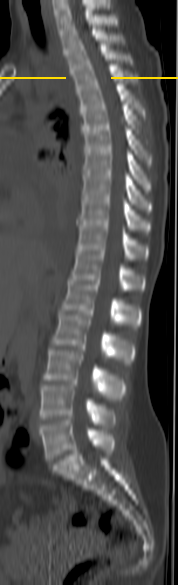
Sagittal CT along the spine; the yellow line, broken over the vertebra, marks the level of the next picture.
Level: T4.
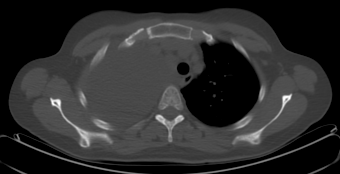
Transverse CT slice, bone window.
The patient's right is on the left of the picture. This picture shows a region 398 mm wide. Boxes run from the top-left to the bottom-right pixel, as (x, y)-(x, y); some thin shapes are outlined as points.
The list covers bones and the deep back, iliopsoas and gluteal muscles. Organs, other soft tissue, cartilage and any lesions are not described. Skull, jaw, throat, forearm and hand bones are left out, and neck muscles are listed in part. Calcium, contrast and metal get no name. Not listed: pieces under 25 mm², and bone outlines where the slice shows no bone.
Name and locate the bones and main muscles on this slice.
Anatomy:
T4 vertebra: (159, 86)-(181, 109) and (156, 116)-(183, 141)
Part of T5: (157, 115)-(163, 118) and (176, 115)-(182, 118)
Left 2nd rib: (233, 40)-(248, 57)
Left 3rd rib: (259, 85)-(264, 101)
Left 4th rib: (232, 115)-(252, 129)
Right 1st rib: (119, 41)-(131, 48)
Right 2nd rib: (90, 44)-(107, 66)
Right 3rd rib: (79, 91)-(86, 107)
Right 4th rib: (93, 119)-(112, 129)
Right 5th rib: (126, 119)-(145, 131)
Sternum: (148, 22)-(192, 39)
Left scapula: outline (286, 94) (291, 94) (290, 99) (280, 114) (264, 129) (260, 142) (251, 143) (246, 140) (233, 142) (237, 135) (252, 132) (270, 121) (279, 111) (282, 96)
Right scapula: outline (50, 98) (61, 101) (62, 111) (69, 120) (84, 129) (106, 132) (111, 142) (94, 138) (88, 146) (82, 146) (79, 135) (52, 105)
Left deep back muscles: (174, 123)-(199, 141)
Right deep back muscles: (140, 123)-(166, 141)